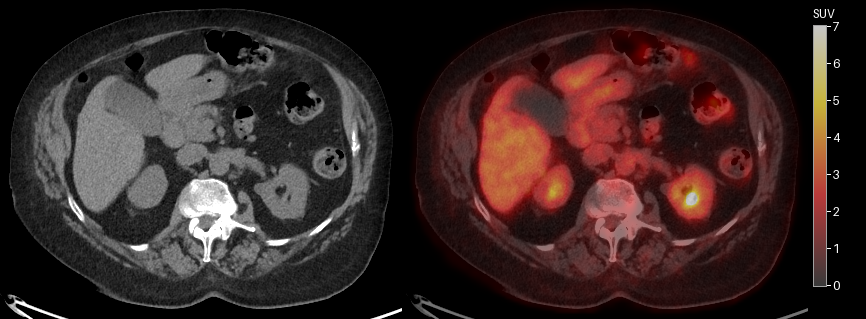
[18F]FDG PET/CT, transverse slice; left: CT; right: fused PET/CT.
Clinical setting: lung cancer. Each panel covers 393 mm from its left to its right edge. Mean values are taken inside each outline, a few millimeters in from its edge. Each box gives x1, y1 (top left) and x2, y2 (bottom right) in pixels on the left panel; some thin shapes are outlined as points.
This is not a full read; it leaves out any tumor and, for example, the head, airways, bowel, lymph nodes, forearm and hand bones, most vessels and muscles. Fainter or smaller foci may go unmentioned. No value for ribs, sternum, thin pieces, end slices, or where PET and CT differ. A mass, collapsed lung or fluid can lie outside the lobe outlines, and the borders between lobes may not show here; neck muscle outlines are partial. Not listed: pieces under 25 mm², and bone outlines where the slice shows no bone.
The slice passes through the abdomen.
Gallbladder, x1=104 y1=82 x2=157 y2=134, mean SUV 0.5, well below the liver. Left kidney, x1=255 y1=165 x2=308 y2=218, mean SUV 3.1, similar to the liver. Right kidney x1=129 y1=165 x2=166 y2=207: mean SUV 3.1, similar to the liver. Liver, x1=72 y1=75 x2=145 y2=211 and x1=144 y1=54 x2=206 y2=94, mean SUV 3.0. The pancreas is at x1=181 y1=105 x2=216 y2=141, mean SUV 2.1, below the liver. Stomach with its contents, x1=161 y1=69 x2=230 y2=108, mean SUV 2.5, below the liver. Aorta, x1=209 y1=152 x2=228 y2=174, mean SUV 2.3, below the liver. IVC, x1=177 y1=143 x2=206 y2=164, mean SUV 2.1, below the liver. Left paraspinal muscles x1=214 y1=234 x2=275 y2=274: mean SUV 0.8. The right paraspinal muscles are at x1=141 y1=240 x2=201 y2=274, mean SUV 0.7. The left psoas muscle is at x1=240 y1=193 x2=251 y2=219. Right psoas muscle at x1=171 y1=207 x2=180 y2=224. The vertebrae (parts of two levels) are at outline 210,179 227,186 234,205 230,219 253,230 235,227 224,239 222,228 217,223 220,214 196,208 198,196 191,191 191,183 and x1=180 y1=206 x2=201 y2=217 and x1=189 y1=219 x2=197 y2=232 and x1=194 y1=226 x2=220 y2=261, mean SUV 1.7. Right ribs: x1=68 y1=195 x2=83 y2=220 and x1=131 y1=245 x2=147 y2=250. Left ribs: x1=310 y1=219 x2=329 y2=234 and x1=267 y1=240 x2=288 y2=245.
On PET there is increased uptake at x1=278 y1=190 x2=292 y2=207, in or next to the left kidney (peak above the display maximum of SUV 7). On PET there is increased uptake at x1=145 y1=190 x2=148 y2=195, in or next to the right kidney (SUV up to 4.7 here).